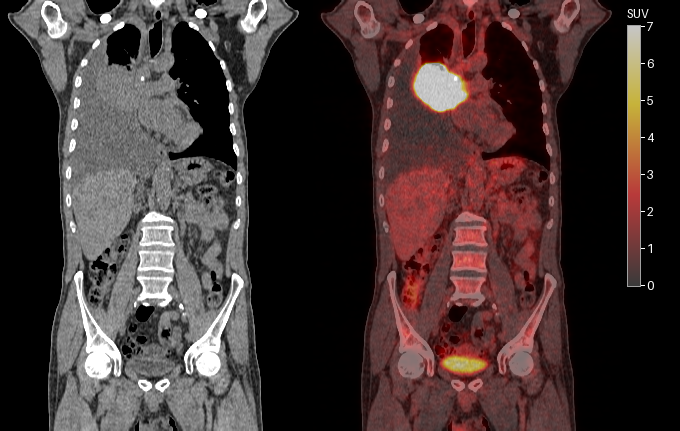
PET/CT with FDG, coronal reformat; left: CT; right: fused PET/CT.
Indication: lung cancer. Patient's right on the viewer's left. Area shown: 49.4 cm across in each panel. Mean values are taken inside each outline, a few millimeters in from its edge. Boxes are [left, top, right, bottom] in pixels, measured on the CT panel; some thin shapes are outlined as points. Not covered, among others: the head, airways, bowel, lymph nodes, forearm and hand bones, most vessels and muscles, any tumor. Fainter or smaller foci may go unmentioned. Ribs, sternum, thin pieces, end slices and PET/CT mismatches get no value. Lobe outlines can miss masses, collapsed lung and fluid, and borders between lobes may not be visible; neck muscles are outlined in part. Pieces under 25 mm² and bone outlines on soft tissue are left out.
The plane lies in the middle of the trunk.
[{"structure": "right adrenal gland", "location": "[134, 193, 137, 200]"}, {"structure": "urinary bladder", "location": "[126, 358, 174, 374]", "uptake": "peak SUV 6.4 in this picture"}, {"structure": "liver", "location": "[72, 167, 135, 259]", "uptake": "SUVmean about 1.7"}, {"structure": "left lower lobe", "location": "[169, 118, 236, 168]", "uptake": "SUVmean about 0.3"}, {"structure": "left upper lobe", "location": "[169, 22, 228, 123]", "uptake": "SUVmean about 0.4"}, {"structure": "right upper lobe", "location": "[107, 24, 139, 63]", "uptake": "SUVmean about 0.7"}, {"structure": "pancreas", "location": "[182, 174, 205, 185]", "uptake": "SUVmean about 1.6"}, {"structure": "stomach", "location": "[173, 157, 210, 175]", "uptake": "SUVmean about 2.1"}, {"structure": "myocardium", "location": "outline 184,116 189,116 196,122 200,132 197,138 189,145 180,147 170,139 171,137 173,139 187,139 190,136 192,127 182,119", "uptake": "SUVmean about 1.3"}, {"structure": "left atrium", "location": "[139, 99, 179, 136]", "uptake": "SUVmean about 1.2"}, {"structure": "left ventricle", "location": "[173, 120, 191, 138]", "uptake": "SUVmean about 1.1"}, {"structure": "aorta", "location": "[154, 161, 171, 207] and [154, 54, 174, 70]", "uptake": "SUVmean about 1.5"}, {"structure": "left iliac artery", "location": "[181, 311, 185, 321] and [180, 305, 182, 308]"}, {"structure": "right iliac artery", "location": "[122, 305, 132, 321]"}, {"structure": "left iliac vein", "location": "[167, 285, 179, 301]"}, {"structure": "left external iliac vein", "location": "[185, 332, 191, 340]"}, {"structure": "right iliac vein", "location": "[128, 287, 139, 306] and [119, 322, 125, 334]"}, {"structure": "inferior vena cava", "location": "[138, 187, 143, 198]"}, {"structure": "portal and splenic vein", "location": "[182, 184, 186, 186]"}, {"structure": "pulmonary artery", "location": "[141, 77, 174, 96]", "uptake": "SUVmean about 1.5"}, {"structure": "left gluteus medius", "location": "[233, 292, 245, 349]", "uptake": "SUVmean about 0.6"}, {"structure": "right gluteus medius", "location": "[56, 287, 77, 361]", "uptake": "SUVmean about 0.6"}, {"structure": "left gluteus minimus", "location": "[225, 311, 238, 355]", "uptake": "SUVmean about 0.6"}, {"structure": "right gluteus minimus", "location": "[70, 307, 83, 355]", "uptake": "SUVmean about 0.7"}, {"structure": "left iliopsoas", "location": "outline 178,249 181,249 196,277 204,310 216,309 226,298 223,308 198,338 192,338 189,320 181,301 180,292 176,286 176,281 178,280 176,251 and [214, 365, 228, 394]", "uptake": "SUVmean about 0.8"}, {"structure": "right iliopsoas", "location": "outline 133,234 137,234 135,244 137,261 132,288 130,289 128,303 122,318 119,320 114,333 111,336 107,336 88,310 84,298 90,304 97,305 100,309 107,308 115,277 127,254 and [82, 380, 94, 398]", "uptake": "SUVmean about 0.8"}, {"structure": "left ilium and acetabulum", "location": "outline 232,274 237,274 242,282 224,322 224,327 219,334 218,349 216,351 214,349 206,351 198,358 196,363 197,360 194,359 191,362 191,372 187,372 184,366 184,356 195,341 208,331 213,320 227,303 231,291", "uptake": "SUVmean about 1.3"}, {"structure": "left pubic bone", "location": "[156, 379, 168, 393]", "uptake": "SUVmean about 1.5"}, {"structure": "right ilium and acetabulum", "location": "outline 80,270 81,295 85,306 99,329 114,343 119,354 120,370 118,376 114,374 115,365 113,363 111,366 105,357 89,355 86,351 87,337 74,280 74,275", "uptake": "SUVmean about 1.3"}, {"structure": "right pubic bone", "location": "[138, 380, 150, 391]", "uptake": "SUVmean about 1.4"}, {"structure": "left clavicle", "location": "[195, 9, 205, 18]"}, {"structure": "right clavicle", "location": "[100, 13, 110, 23]"}, {"structure": "left femur", "location": "[196, 352, 219, 376]", "uptake": "SUVmean about 0.5"}, {"structure": "right femur", "location": "[84, 352, 111, 378]", "uptake": "SUVmean about 0.6"}, {"structure": "left humerus", "location": "[241, 0, 265, 31]", "uptake": "SUVmean about 1.0"}, {"structure": "right humerus", "location": "[41, 0, 66, 38]", "uptake": "SUVmean about 0.9"}, {"structure": "vertebrae (parts of five levels)", "location": "[149, 0, 163, 6] and [142, 212, 172, 220] and [139, 227, 174, 244] and [137, 251, 172, 271] and [137, 275, 171, 299]", "uptake": "SUVmean about 2.0"}, {"structure": "right ribs", "location": "[114, 22, 123, 31] and [92, 39, 99, 48] and [81, 60, 85, 65] and [75, 77, 80, 87] and [74, 97, 79, 108] and [71, 120, 76, 130] and [70, 139, 74, 151] and [65, 167, 69, 177] and [67, 195, 69, 205] and [70, 221, 74, 231]"}, {"structure": "left ribs", "location": "[189, 22, 197, 29] and [208, 41, 214, 50] and [220, 60, 224, 68] and [227, 81, 230, 91] and [228, 103, 232, 113] and [229, 124, 234, 134] and [233, 142, 238, 155] and [237, 172, 240, 183] and [236, 197, 240, 205] and [234, 219, 238, 228]"}]
Increased uptake in the chest, right of the midline, next to the left atrium and the right upper lobe covers [99, 60, 154, 111] (peak over SUV 7, where the scale ends).